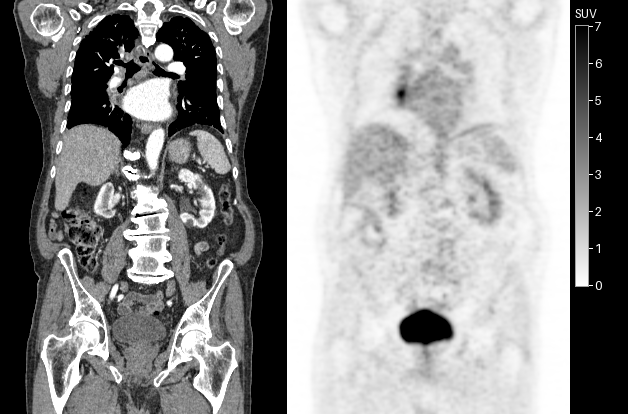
18F-FDG PET/CT, coronal view; left: CT; right: PET, darker meaning more uptake.
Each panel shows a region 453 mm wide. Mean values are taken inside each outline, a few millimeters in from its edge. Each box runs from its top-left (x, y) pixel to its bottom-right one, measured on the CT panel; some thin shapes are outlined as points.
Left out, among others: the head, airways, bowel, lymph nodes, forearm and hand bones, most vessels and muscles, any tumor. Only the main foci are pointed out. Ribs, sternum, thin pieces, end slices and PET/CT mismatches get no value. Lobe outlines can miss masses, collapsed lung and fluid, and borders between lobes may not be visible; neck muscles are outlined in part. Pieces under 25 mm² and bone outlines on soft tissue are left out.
The plane lies in the middle of the trunk.
Outlined structures:
Right adrenal: (112, 165) to (118, 174)
Bladder: (113, 313) to (165, 344); peak above the display maximum of SUV 7
Left kidney: (177, 169) to (214, 227); mean SUV 2.8, above the liver
Right kidney: (94, 182) to (115, 218); mean SUV 2.5, similar to the liver
Liver: (54, 124) to (119, 209); mean SUV 2.3
Lower lobe of the left lung: (168, 74) to (221, 135); mean SUV 0.7, well below the liver
Lower lobe of the right lung: (67, 81) to (130, 144); mean SUV 0.7, well below the liver
Middle lobe of the right lung: outline (83, 80) (101, 80) (106, 82) (104, 83) (93, 80) (81, 84) (77, 87) (77, 99) (71, 103) (70, 91) (72, 83)
Upper lobe of the left lung: (156, 16) to (215, 95); mean SUV 0.7, well below the liver
Upper lobe of the right lung: (71, 14) to (137, 82); mean SUV 0.8, well below the liver
Spleen: (189, 130) to (229, 173); mean SUV 1.9, below the liver
Stomach with its contents: (168, 138) to (190, 163); mean SUV 1.5, below the liver
Left atrium: (125, 81) to (167, 118); mean SUV 2.4, similar to the liver
Aorta: (145, 127) to (163, 168) and (155, 44) to (172, 60); mean SUV 2.4, similar to the liver
Right iliac artery: (110, 284) to (116, 297)
Left iliac vein: (167, 282) to (174, 292)
Right iliac vein: (122, 282) to (125, 285)
Pulmonary artery: (166, 62) to (185, 73) and (111, 76) to (121, 85); mean SUV 2.3, similar to the liver
Left gluteus medius: (222, 271) to (242, 337); mean SUV 1.0
Right gluteus medius: (39, 265) to (62, 336); mean SUV 0.9
Left gluteus minimus: (210, 288) to (221, 337); mean SUV 0.8
Right gluteus minimus: outline (63, 269) (66, 271) (70, 282) (74, 301) (66, 324) (53, 332) (51, 329) (58, 321) (65, 303); mean SUV 0.8
Left iliopsoas muscle: outline (168, 198) (176, 210) (185, 235) (188, 250) (188, 283) (190, 284) (197, 280) (209, 282) (212, 273) (216, 270) (215, 281) (193, 303) (185, 301) (171, 262); mean SUV 0.9
Right iliopsoas muscle: outline (124, 220) (127, 222) (123, 231) (123, 236) (126, 240) (125, 259) (103, 296) (97, 299) (79, 281) (79, 276) (92, 278) (95, 282) (101, 279) (104, 250) (112, 236) (112, 232); mean SUV 0.9
Left iliac bone, acetabulum and ischium: outline (224, 259) (230, 261) (232, 266) (216, 291) (207, 313) (209, 337) (203, 337) (198, 334) (189, 334) (185, 337) (181, 344) (183, 349) (190, 355) (190, 358) (175, 365) (162, 379) (159, 386) (155, 386) (153, 381) (156, 372) (165, 370) (168, 367) (167, 364) (175, 332) (183, 314) (191, 304) (195, 303) (210, 290) (217, 277) (219, 265); mean SUV 1.0
Right iliac bone and acetabulum: outline (64, 248) (68, 249) (71, 254) (72, 266) (78, 281) (99, 303) (107, 338) (107, 357) (105, 360) (99, 354) (93, 354) (93, 348) (100, 341) (95, 331) (85, 324) (73, 326) (69, 322) (76, 309) (76, 301) (67, 269) (58, 255) (60, 250); mean SUV 0.9
Right ischiopubic ramus and ischium: (109, 366) to (121, 382)
Sacrum: (130, 275) to (165, 282)
Left clavicle: (194, 0) to (205, 7)
Right clavicle: (79, 2) to (91, 11); mean SUV 0.7
Left femur: (181, 330) to (236, 413); mean SUV 0.7
Right femur: (41, 322) to (99, 413); mean SUV 0.7
Left humerus: (223, 0) to (254, 25); mean SUV 0.5
Right humerus: (31, 3) to (62, 36); mean SUV 0.5
Left scapula: (223, 16) to (240, 33) and (207, 1) to (215, 13); mean SUV 1.1
Right scapula: (51, 26) to (63, 41) and (70, 9) to (78, 19)
Vertebrae (parts of 10 levels): (135, 0) to (162, 5) and (135, 4) to (164, 23) and (139, 25) to (155, 40) and (142, 41) to (153, 45) and (131, 155) to (139, 159) and (128, 167) to (136, 171) and (128, 173) to (139, 179) and (133, 184) to (148, 193) and (131, 194) to (165, 213) and (129, 212) to (168, 234) and (129, 235) to (170, 256) and (128, 252) to (172, 274); mean SUV 1.7
Right ribs: (118, 2) to (133, 8) and (88, 14) to (104, 26) and (73, 37) to (80, 43) and (69, 51) to (74, 60) and (67, 66) to (71, 75) and (65, 84) to (69, 94) and (65, 101) to (69, 110) and (61, 121) to (66, 131) and (56, 141) to (61, 152) and (51, 165) to (54, 176)
Left ribs: outline (172, 5) (177, 5) (189, 12) (195, 12) (196, 15) (202, 20) (204, 25) (187, 13) (169, 10) (169, 7) and (208, 31) to (216, 41) and (216, 46) to (221, 56) and (217, 63) to (221, 73) and (217, 78) to (221, 90) and (217, 96) to (221, 108) and (220, 116) to (225, 127) and (226, 139) to (230, 151) and (233, 167) to (237, 176)
Focal uptake in the chest, right of the midline, next to the pulmonary artery, at (108, 85) to (122, 105): peak above the display maximum of SUV 7. A focus of increased uptake lies in the chest, near the midline, at (133, 75) to (140, 79); SUV up to 3.2 here.